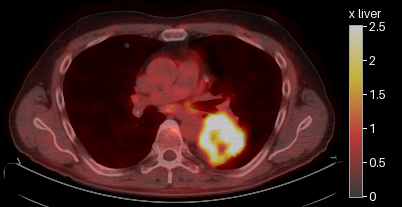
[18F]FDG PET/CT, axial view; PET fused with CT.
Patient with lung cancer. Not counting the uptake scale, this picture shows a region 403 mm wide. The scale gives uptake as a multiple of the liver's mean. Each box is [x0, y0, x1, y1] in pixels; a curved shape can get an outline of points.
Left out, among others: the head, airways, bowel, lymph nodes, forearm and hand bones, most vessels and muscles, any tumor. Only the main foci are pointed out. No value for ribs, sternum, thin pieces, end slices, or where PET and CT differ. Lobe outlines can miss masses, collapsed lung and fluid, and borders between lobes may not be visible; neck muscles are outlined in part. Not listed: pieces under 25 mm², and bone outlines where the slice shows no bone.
The slice passes through the chest.
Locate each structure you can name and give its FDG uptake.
[{"structure": "lower lobe of the left lung", "location": "[218, 115, 275, 169]", "uptake": "about 0.3 x liver"}, {"structure": "lower lobe of the right lung", "location": "[78, 112, 164, 168]", "uptake": "about 0.3 x liver"}, {"structure": "upper lobe of the left lung", "location": "[189, 35, 281, 118]", "uptake": "about 0.2 x liver"}, {"structure": "upper lobe of the right lung", "location": "[63, 35, 161, 134]", "uptake": "about 0.2 x liver"}, {"structure": "aorta", "location": "[147, 59, 175, 84] and [180, 116, 207, 144]", "uptake": "about 0.6 x liver"}, {"structure": "pulmonary artery", "location": "[144, 64, 196, 102]", "uptake": "about 0.7 x liver"}, {"structure": "left paraspinal muscles", "location": "[174, 169, 202, 184]", "uptake": "about 0.4 x liver"}, {"structure": "right paraspinal muscles", "location": "[137, 168, 165, 184]", "uptake": "about 0.4 x liver"}, {"structure": "left scapula", "location": "[270, 116, 311, 157]"}, {"structure": "right scapula", "location": "outline 35,118 38,118 52,131 57,145 60,148 71,152 77,160 70,153 60,150 56,146 52,134 47,129 39,128 34,124"}, {"structure": "sternum", "location": "[161, 29, 186, 40]"}, {"structure": "vertebrae (parts of two levels)", "location": "[141, 126, 198, 173] and [168, 169, 171, 182]", "uptake": "about 0.6 x liver"}, {"structure": "right ribs", "location": "[87, 36, 106, 47] and [60, 57, 70, 73] and [56, 91, 64, 110] and [63, 122, 75, 142] and [149, 147, 155, 156] and [85, 159, 122, 175]"}, {"structure": "left ribs", "location": "[240, 37, 261, 48] and [275, 53, 285, 67] and [282, 81, 289, 97] and [275, 110, 285, 130] and [184, 147, 191, 156] and outline 266,149 267,152 263,158 248,172 239,176 228,176 229,174 234,174"}]
Increased uptake in the chest, left of the midline, next to the lower lobe of the left lung and the aorta covers [200, 112, 245, 163] (peak above the display maximum of 2.5 x liver).